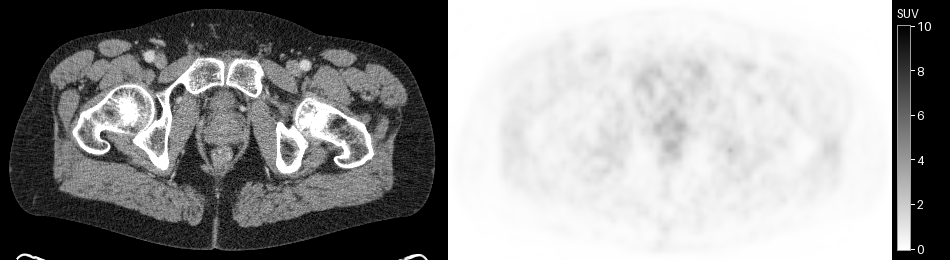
[18F]FDG PET/CT, transverse slice; CT on the left, PET in inverted gray scale on the right.
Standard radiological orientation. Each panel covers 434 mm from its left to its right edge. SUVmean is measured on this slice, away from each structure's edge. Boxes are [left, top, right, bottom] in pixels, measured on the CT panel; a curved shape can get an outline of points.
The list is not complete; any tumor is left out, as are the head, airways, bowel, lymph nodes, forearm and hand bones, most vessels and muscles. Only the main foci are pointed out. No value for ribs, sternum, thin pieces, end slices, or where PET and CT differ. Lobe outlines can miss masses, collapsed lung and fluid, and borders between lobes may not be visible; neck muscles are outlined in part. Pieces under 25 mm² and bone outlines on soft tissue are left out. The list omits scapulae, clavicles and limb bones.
Pelvic level.
Structures:
- Left iliac or femoral artery: [300, 60, 310, 70]
- Right iliac or femoral artery: [143, 51, 153, 61]
- Left iliac or femoral vein: [288, 62, 299, 73]
- Right iliac or femoral vein: [154, 54, 165, 67]
- Left gluteus maximus: [237, 165, 387, 225]; mean SUV 0.6
- Right gluteus maximus: [60, 151, 199, 221]; mean SUV 0.6
- Left iliopsoas muscle: [313, 66, 352, 108]; mean SUV 0.8
- Right iliopsoas muscle: [109, 55, 142, 77]; mean SUV 0.8
- Left pelvic bone: [276, 122, 307, 173] and [226, 58, 262, 96]; mean SUV 1.4
- Right pelvic bone: [134, 88, 171, 168] and [176, 58, 224, 93]; mean SUV 1.4